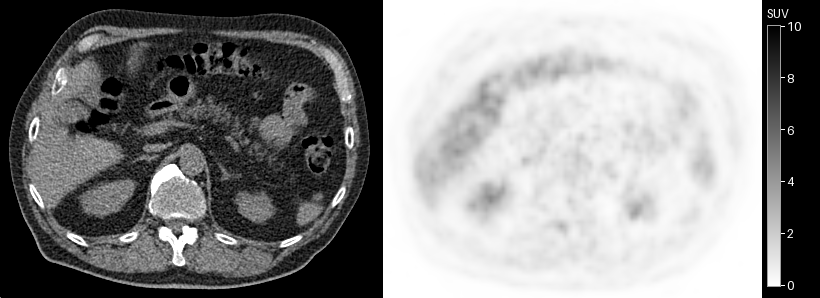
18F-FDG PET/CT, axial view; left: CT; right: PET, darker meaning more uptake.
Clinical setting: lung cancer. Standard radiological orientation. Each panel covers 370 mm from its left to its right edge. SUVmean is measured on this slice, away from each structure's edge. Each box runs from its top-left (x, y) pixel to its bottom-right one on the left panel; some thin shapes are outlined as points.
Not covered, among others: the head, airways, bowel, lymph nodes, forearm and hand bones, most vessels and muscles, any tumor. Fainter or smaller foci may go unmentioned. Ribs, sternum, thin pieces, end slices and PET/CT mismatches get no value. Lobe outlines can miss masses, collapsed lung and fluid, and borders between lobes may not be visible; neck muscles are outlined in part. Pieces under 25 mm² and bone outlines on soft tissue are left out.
Abdomen.
Left adrenal gland at (219, 163) to (238, 180). Right adrenal gland: (136, 154) to (156, 160). Gallbladder (59, 101) to (87, 122): SUVmean 2.1. The left kidney is at (236, 191) to (275, 222), SUVmean 2.3. The right kidney is at (80, 178) to (133, 216), SUVmean 2.9. The liver is at (31, 106) to (121, 207) and (59, 60) to (99, 103) and (128, 47) to (138, 68), SUVmean 1.9. Pancreas, outline (208, 97) (214, 103) (226, 106) (231, 117) (238, 118) (244, 129) (242, 136) (250, 144) (261, 144) (267, 152) (261, 159) (248, 153) (250, 144) (242, 145) (224, 123) (216, 122) (212, 117) (180, 116) (180, 108) (189, 106) (197, 98) (204, 101) and (267, 155) to (275, 162), SUVmean 0.7. Spleen: (297, 201) to (323, 225). Stomach (163, 75) to (193, 107): SUVmean 0.6. The aorta is at (179, 143) to (206, 174), SUVmean 1.6. The inferior vena cava is at (143, 144) to (164, 151). Portal and splenic vein: (143, 120) to (173, 134) and (227, 137) to (238, 150). Left deep back muscles, (187, 238) to (267, 273), SUVmean 0.8. Right deep back muscles (93, 237) to (170, 270): SUVmean 0.9. Vertebrae (parts of two levels): (159, 227) to (166, 237) and (186, 227) to (196, 239) and (162, 230) to (192, 265). The right ribs are at (53, 74) to (64, 91) and (30, 117) to (38, 140) and (30, 184) to (42, 207) and (66, 232) to (85, 245) and (120, 232) to (136, 240). Left ribs: (345, 128) to (352, 147) and (333, 186) to (344, 205) and (217, 234) to (236, 244) and (280, 235) to (301, 247).
On PET there is increased uptake at (103, 195) to (112, 202), in or next to the right kidney (peak SUV 4.6 in this picture).